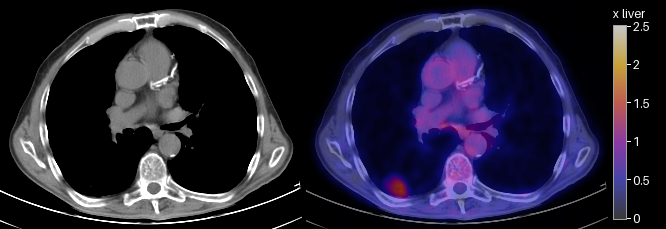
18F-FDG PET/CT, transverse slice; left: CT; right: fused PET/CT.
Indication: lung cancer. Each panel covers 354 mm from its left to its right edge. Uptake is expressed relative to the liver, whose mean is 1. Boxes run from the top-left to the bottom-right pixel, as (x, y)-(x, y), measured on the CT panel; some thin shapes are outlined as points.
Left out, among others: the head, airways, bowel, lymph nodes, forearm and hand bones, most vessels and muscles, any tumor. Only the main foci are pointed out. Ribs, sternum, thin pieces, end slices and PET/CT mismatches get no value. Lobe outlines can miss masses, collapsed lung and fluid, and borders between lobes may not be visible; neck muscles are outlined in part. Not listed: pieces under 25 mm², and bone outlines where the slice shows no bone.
Chest.
Anatomy and uptake:
Lower lobe of the left lung: (168, 130)-(255, 192); about 0.2 x liver
Lower lobe of the right lung: (53, 128)-(152, 196); about 0.2 x liver
Middle lobe of the right lung: (62, 87)-(113, 136)
Upper lobe of the left lung: (155, 27)-(255, 136); about 0.2 x liver
Upper lobe of the right lung: outline (140, 29) (140, 36) (130, 43) (113, 69) (115, 86) (78, 93) (63, 105) (61, 126) (68, 137) (52, 147) (46, 124) (46, 105) (50, 88) (59, 70) (77, 52) (101, 39); about 0.2 x liver
Aorta: (117, 61)-(147, 88) and (158, 133)-(180, 156); about 0.8 x liver
Pulmonary trunk: (140, 41)-(169, 78); about 0.7 x liver
Pulmonary artery: (111, 108)-(140, 131) and (185, 129)-(192, 136); about 0.8 x liver
Left paraspinal muscles: (160, 200)-(191, 213); about 0.5 x liver
Right paraspinal muscles: (116, 201)-(151, 215); about 0.6 x liver
Left scapula: (269, 147)-(283, 166)
Right scapula: (21, 140)-(44, 167)
Sternum: (132, 14)-(159, 28)
Vertebrae (parts of two levels): outline (151, 153) (159, 156) (165, 166) (165, 184) (184, 199) (177, 201) (166, 196) (143, 197) (127, 205) (124, 203) (125, 197) (141, 187) (140, 162) and (152, 200)-(157, 212); about 0.9 x liver
Right ribs: (66, 44)-(83, 59) and (40, 89)-(48, 109) and (40, 126)-(47, 145) and (48, 159)-(61, 179) and (70, 192)-(104, 206)
Left ribs: (215, 36)-(228, 49) and (245, 75)-(256, 95) and (257, 116)-(263, 135) and (247, 154)-(259, 178) and outline (168, 177) (174, 184) (185, 190) (203, 194) (228, 194) (231, 197) (224, 201) (192, 198) (171, 187)
Focal uptake in the right lung field, in or next to the lower lobe of the right lung, at (88, 182)-(97, 194): up to 1.6 x liver.